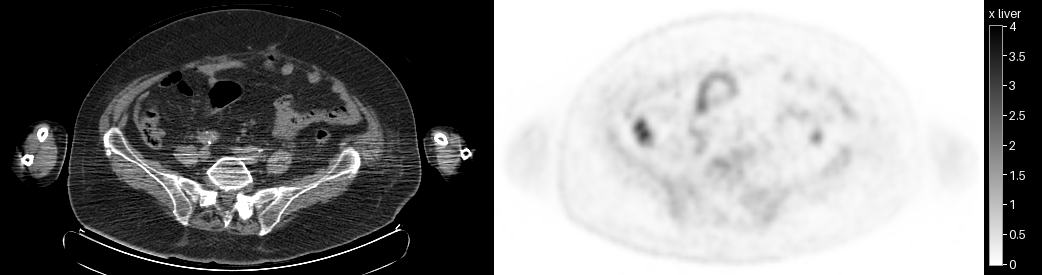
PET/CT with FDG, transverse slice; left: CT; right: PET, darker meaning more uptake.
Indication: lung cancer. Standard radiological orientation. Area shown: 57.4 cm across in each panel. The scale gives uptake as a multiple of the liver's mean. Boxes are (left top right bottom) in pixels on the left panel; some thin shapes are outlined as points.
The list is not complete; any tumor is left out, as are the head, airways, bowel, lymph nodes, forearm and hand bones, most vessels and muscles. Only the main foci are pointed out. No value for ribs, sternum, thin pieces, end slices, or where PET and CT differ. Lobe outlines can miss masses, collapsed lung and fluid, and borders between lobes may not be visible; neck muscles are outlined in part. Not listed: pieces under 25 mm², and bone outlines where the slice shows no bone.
The slice passes through the pelvis.
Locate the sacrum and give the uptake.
At (235 188 277 211) and (179 178 215 203) and (218 185 236 190) and (224 213 230 224); mean uptake 0.8 times the liver's.
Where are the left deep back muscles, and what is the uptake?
At (232 219 256 234); mean uptake 0.4 times the liver's.
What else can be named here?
Left psoas: (266 150 290 173); mean uptake 0.4 times the liver's
Vertebra: (207 158 251 187); mean uptake 1.0 times the liver's
Right psoas: (175 147 197 164); mean uptake 0.5 times the liver's
Right deep back muscles: (191 208 220 230); mean uptake 0.4 times the liver's
Left iliacus: outline 335,155 337,156 335,163 325,174 305,184 286,184 287,181 301,178 323,168
Left iliac vein: (233 147 257 164)
Right iliac artery: (198 131 218 144)
Left gluteus medius: outline 343,175 347,175 350,181 341,194 297,214 286,214 298,198; mean uptake 0.4 times the liver's
Right gluteus medius: outline 113,155 138,168 159,185 168,195 170,204 163,204 151,194 121,179 111,168 110,158; mean uptake 0.4 times the liver's
Right iliacus: (147 161 166 171)
Right ilium: outline 112,128 119,130 127,147 149,167 177,177 180,190 191,207 186,224 177,219 173,212 172,199 157,180 121,155 107,153 103,138; mean uptake 0.8 times the liver's
Left ilium: outline 348,148 353,149 359,157 359,166 353,175 341,175 299,194 289,202 270,230 260,234 260,215 275,200 279,188 299,188 316,182 333,169 343,151; mean uptake 0.8 times the liver's
Left iliac artery: (245 145 263 156)
Right iliac vein: (198 147 209 159)
There is increased uptake outside the named organs at (141 121 155 141) (peak uptake 3.0 times the liver's mean).